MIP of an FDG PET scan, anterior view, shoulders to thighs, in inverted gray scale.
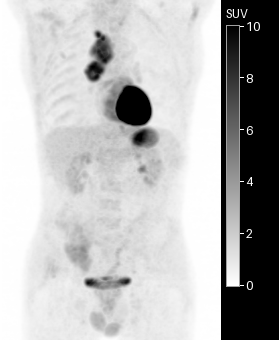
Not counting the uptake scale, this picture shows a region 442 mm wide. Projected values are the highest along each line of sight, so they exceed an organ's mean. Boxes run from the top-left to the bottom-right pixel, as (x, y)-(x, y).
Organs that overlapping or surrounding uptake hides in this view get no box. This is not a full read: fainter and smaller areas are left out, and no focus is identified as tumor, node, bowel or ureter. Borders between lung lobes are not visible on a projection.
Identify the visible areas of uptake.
The heart is at (92, 72)-(153, 128), peak above SUV 10, the top of the scale. Liver, (42, 120)-(146, 195), projected value about SUV 1.9. The left kidney is at (126, 135)-(166, 189), peak SUV 5.5 in this picture. Right kidney, (57, 148)-(93, 195), peak SUV 3.8 in this picture. Urinary bladder (82, 273)-(132, 295): peak SUV 9.7 in this picture.
Increased uptake in the chest, right of the midline covers (82, 29)-(115, 82) (peak above SUV 10, the top of the scale).
Further increased uptake at (79, 246)-(86, 259) (peak SUV 4.6 in this picture) lies outside the named organs, though on this projection it may overlap them.